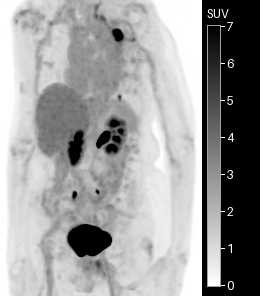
FDG PET maximum intensity projection (MIP), left anterior oblique view, rotated 45°, from the shoulders to the upper thighs; darker means more uptake.
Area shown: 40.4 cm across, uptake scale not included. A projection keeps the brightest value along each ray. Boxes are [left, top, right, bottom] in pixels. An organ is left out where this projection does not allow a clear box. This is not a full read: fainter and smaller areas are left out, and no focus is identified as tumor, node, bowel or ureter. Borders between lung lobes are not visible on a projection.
| Structure | Location | Uptake |
|---|---|---|
| liver | [31, 83, 93, 160] | projected value about SUV 3.5 |
| spleen | [101, 99, 139, 136] | projected value about SUV 2.6 |
| left kidney | [95, 114, 128, 159] | peak over SUV 7, where the scale ends |
| right kidney | [59, 127, 88, 170] | peak over SUV 7, where the scale ends |
| urinary bladder | [54, 223, 113, 257] | peak over SUV 7, where the scale ends |
A focus of increased uptake lies over the aorta, at [111, 28, 124, 42]; peak over SUV 7, where the scale ends.
Further increased uptake at [71, 190, 77, 199] (peak over SUV 7, where the scale ends) lies outside the named organs, though on this projection it may overlap them.